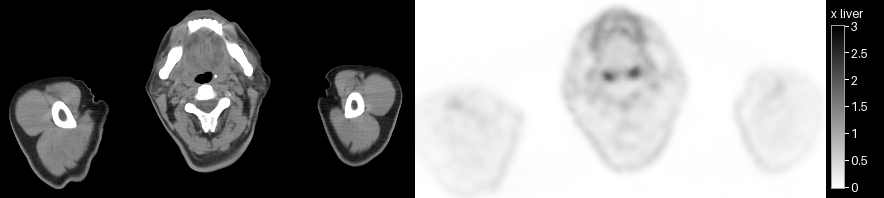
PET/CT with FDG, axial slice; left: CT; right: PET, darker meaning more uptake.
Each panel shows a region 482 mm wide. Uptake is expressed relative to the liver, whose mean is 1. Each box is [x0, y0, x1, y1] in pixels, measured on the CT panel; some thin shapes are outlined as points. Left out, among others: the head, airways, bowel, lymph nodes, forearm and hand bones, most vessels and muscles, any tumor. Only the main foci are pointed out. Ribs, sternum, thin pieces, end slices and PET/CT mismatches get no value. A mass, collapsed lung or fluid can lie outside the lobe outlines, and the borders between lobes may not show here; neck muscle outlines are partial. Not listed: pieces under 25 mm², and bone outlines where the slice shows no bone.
Level of the upper cervical spine.
The left humerus is at [345, 93, 363, 117], mean uptake 0.3 times the liver's. The right humerus is at [52, 102, 75, 128], mean uptake 0.4 times the liver's. The cervical vertebrae (parts of two levels) are at [198, 85, 212, 99] and outline 222,100 228,100 228,105 217,116 212,131 205,131 198,116 188,110 193,106 208,114 and [185, 104, 192, 110].
There is a focus of increased uptake at the level of the upper neck, left of the midline, in front of the spine (peak uptake 2.0 times the liver's mean), at [214, 67, 224, 77]. A focus of increased uptake lies at the level of the upper neck, right of the midline, in front of the spine, at [189, 72, 198, 80]; peak uptake 1.9 times the liver's mean.